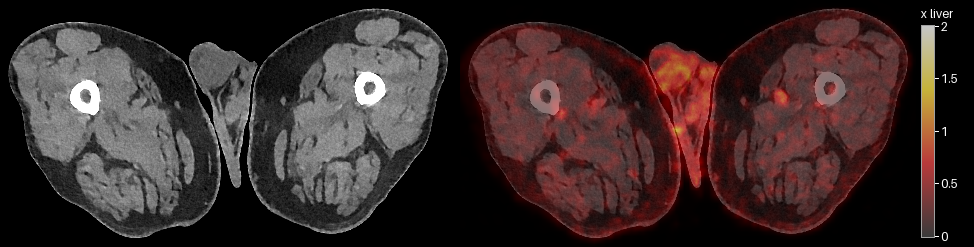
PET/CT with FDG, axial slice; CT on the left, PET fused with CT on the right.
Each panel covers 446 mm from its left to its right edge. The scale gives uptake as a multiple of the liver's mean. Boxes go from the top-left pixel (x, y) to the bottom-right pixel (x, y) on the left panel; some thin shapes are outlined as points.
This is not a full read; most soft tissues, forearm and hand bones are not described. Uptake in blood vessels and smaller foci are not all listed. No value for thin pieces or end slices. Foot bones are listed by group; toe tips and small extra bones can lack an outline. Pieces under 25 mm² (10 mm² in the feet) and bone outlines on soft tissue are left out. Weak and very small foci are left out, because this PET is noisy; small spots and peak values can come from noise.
The slice passes through the thighs.
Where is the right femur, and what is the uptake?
At (69, 78) to (99, 114); mean uptake 0.2 times the liver's.
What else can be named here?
Left femur: (355, 71) to (384, 103); mean uptake 0.2 times the liver's